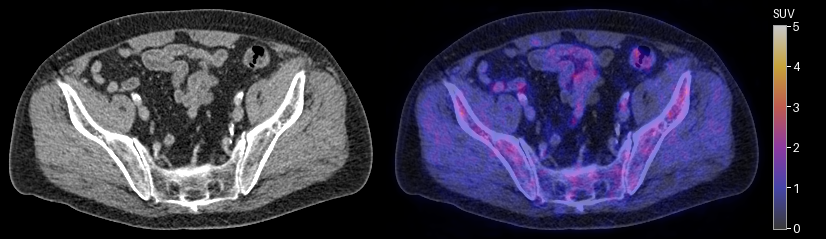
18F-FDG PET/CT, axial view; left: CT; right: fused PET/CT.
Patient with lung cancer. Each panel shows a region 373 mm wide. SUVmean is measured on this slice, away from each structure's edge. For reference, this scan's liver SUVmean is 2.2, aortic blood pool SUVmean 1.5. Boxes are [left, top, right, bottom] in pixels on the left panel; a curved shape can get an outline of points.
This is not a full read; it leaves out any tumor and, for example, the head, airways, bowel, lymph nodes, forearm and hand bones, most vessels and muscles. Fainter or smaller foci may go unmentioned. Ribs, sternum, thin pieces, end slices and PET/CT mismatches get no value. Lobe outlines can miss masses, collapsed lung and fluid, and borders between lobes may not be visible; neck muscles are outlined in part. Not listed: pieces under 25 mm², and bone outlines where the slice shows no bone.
Pelvic level.
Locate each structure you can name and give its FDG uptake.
[{"structure": "left iliac artery", "location": "[235, 92, 242, 103]"}, {"structure": "right iliac artery", "location": "[132, 92, 140, 103]"}, {"structure": "left iliac vein", "location": "[232, 104, 243, 120]"}, {"structure": "right iliac vein", "location": "[138, 104, 148, 119]"}, {"structure": "left deep back muscles", "location": "[215, 205, 222, 208]"}, {"structure": "right deep back muscles", "location": "[164, 203, 186, 211]"}, {"structure": "left gluteus maximus", "location": "outline 329,161 336,165 329,176 273,197 259,207 244,207 270,178", "uptake": "SUVmean about 0.6"}, {"structure": "right gluteus maximus", "location": "outline 49,168 100,181 135,195 151,209 151,213 133,213 69,190 52,180 47,173", "uptake": "SUVmean about 0.7"}, {"structure": "left gluteus medius", "location": "[267, 81, 343, 171]", "uptake": "SUVmean about 1.0"}, {"structure": "right gluteus medius", "location": "outline 36,97 45,97 55,127 64,137 84,151 111,161 119,169 119,177 106,179 83,171 44,165 36,153 33,133 32,101", "uptake": "SUVmean about 1.0"}, {"structure": "left gluteus minimus", "location": "outline 313,75 326,80 316,114 302,130 283,137 284,131 306,105 306,83", "uptake": "SUVmean about 0.7"}, {"structure": "right gluteus minimus", "location": "outline 50,88 57,89 62,97 68,119 100,146 103,153 87,150 58,127 47,96", "uptake": "SUVmean about 0.8"}, {"structure": "left iliopsoas", "location": "[246, 58, 302, 122]", "uptake": "SUVmean about 0.8"}, {"structure": "right iliopsoas", "location": "[70, 81, 132, 131]", "uptake": "SUVmean about 0.9"}, {"structure": "left ilium", "location": "outline 301,71 305,75 302,110 277,137 254,185 244,194 238,177 241,158 247,147 247,134 280,107 293,77", "uptake": "SUVmean about 1.5"}, {"structure": "right ilium", "location": "outline 58,81 68,84 96,123 110,132 131,138 146,171 148,193 145,197 133,190 112,155 72,122 66,95", "uptake": "SUVmean about 1.5"}, {"structure": "sacrum", "location": "[136, 138, 245, 211]", "uptake": "SUVmean about 1.3"}]